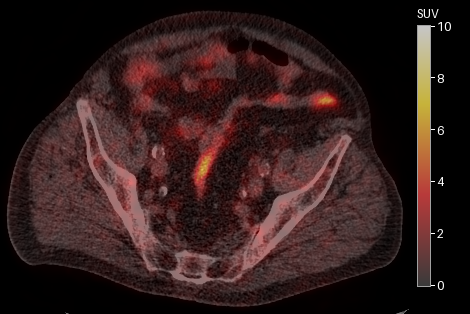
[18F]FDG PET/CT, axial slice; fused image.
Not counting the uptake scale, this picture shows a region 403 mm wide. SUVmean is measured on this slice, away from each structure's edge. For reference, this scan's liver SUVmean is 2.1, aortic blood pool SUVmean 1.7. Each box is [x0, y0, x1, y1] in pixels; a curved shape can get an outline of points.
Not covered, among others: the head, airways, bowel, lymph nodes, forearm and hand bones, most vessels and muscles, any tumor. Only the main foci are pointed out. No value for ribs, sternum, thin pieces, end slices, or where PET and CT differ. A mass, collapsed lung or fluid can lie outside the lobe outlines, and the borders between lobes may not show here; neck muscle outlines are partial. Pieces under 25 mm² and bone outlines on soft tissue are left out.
The slice passes through the pelvis.
[{"structure": "left iliac artery", "location": "[259, 160, 269, 176]"}, {"structure": "right iliac artery", "location": "[153, 144, 164, 157]"}, {"structure": "left iliac vein", "location": "[248, 175, 262, 196]"}, {"structure": "right iliac vein", "location": "[151, 158, 167, 176]", "uptake": "mean SUV 1.5, below the liver"}, {"structure": "left gluteus maximus", "location": "[243, 241, 364, 288]", "uptake": "mean SUV 0.7"}, {"structure": "right gluteus maximus", "location": "[33, 207, 141, 273]", "uptake": "mean SUV 0.7"}, {"structure": "left gluteus medius", "location": "[291, 169, 384, 242]", "uptake": "mean SUV 0.7"}, {"structure": "right gluteus medius", "location": "[31, 126, 115, 225]", "uptake": "mean SUV 0.8"}, {"structure": "left gluteus minimus", "location": "outline 348,149 361,155 363,168 326,210 303,222 305,215 324,199 333,185", "uptake": "mean SUV 0.7"}, {"structure": "right gluteus minimus", "location": "outline 70,115 75,115 78,120 85,160 104,199 97,196 77,173 66,148 63,123", "uptake": "mean SUV 0.9"}, {"structure": "left iliopsoas muscle", "location": "[273, 135, 336, 189]", "uptake": "mean SUV 1.0"}, {"structure": "right iliopsoas muscle", "location": "[93, 107, 145, 168]", "uptake": "mean SUV 0.9"}, {"structure": "left pelvic bone", "location": "outline 342,135 347,135 350,140 324,196 261,259 248,265 251,246 270,214 274,200 312,180", "uptake": "mean SUV 1.3"}, {"structure": "right pelvic bone", "location": "outline 79,100 84,100 89,106 107,156 135,177 136,200 144,221 141,239 133,239 91,169 77,109", "uptake": "mean SUV 1.4"}, {"structure": "sacrum", "location": "[168, 251, 213, 283] and [217, 247, 247, 280] and [142, 235, 159, 270]", "uptake": "mean SUV 1.0"}]
There is also increased uptake at [196, 153, 211, 181] and [317, 96, 333, 104] (brightest of these: SUV up to 6.3 here), outside the named organs.